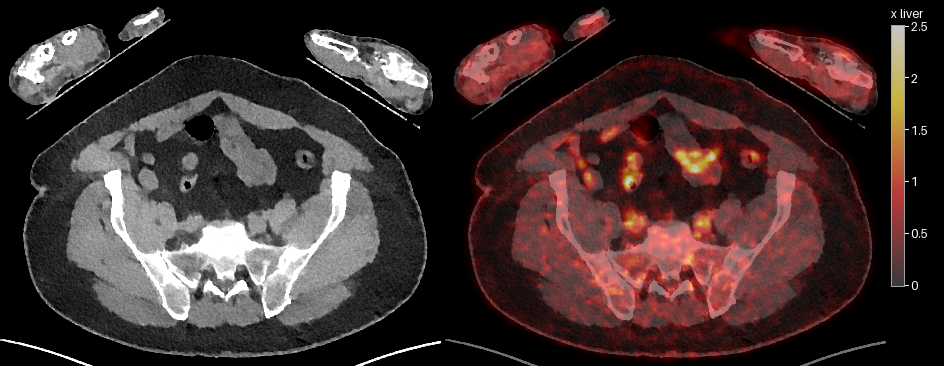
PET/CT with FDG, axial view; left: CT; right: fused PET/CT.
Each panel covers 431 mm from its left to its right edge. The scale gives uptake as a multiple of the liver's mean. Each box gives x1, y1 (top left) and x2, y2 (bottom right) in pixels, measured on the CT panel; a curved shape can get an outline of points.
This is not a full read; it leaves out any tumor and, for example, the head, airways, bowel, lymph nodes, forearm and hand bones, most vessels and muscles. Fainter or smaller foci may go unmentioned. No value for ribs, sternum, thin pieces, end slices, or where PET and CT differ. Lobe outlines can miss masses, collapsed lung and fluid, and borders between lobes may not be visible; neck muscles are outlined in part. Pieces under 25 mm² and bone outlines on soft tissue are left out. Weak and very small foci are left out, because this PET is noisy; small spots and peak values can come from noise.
Pelvic level.
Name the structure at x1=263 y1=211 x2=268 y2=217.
Left iliac artery.
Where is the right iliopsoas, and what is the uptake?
At x1=123 y1=185 x2=176 y2=250; mean uptake 0.3 times the liver's.
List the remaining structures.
Left iliac vein: x1=248 y1=217 x2=265 y2=233
Right iliac artery: x1=179 y1=221 x2=184 y2=228
Left deep back muscles: x1=229 y1=294 x2=258 y2=322; mean uptake 0.4 times the liver's
Right gluteus maximus: x1=89 y1=282 x2=165 y2=325; mean uptake 0.3 times the liver's
Right deep back muscles: x1=192 y1=294 x2=221 y2=324; mean uptake 0.5 times the liver's
Left ilium: outline 335,170 351,176 346,191 345,216 297,274 288,293 288,304 267,318 261,301 264,285 284,264 289,248 305,250 323,232 332,216 332,174; mean uptake 0.6 times the liver's
Right ilium: outline 111,170 120,171 122,218 126,232 146,253 159,251 166,269 188,293 189,307 185,319 167,313 157,286 112,226 112,196 104,184 104,174; mean uptake 0.6 times the liver's
Right gluteus medius: x1=68 y1=195 x2=155 y2=297; mean uptake 0.4 times the liver's
Right iliac vein: x1=182 y1=218 x2=196 y2=233
Left iliopsoas: x1=268 y1=177 x2=333 y2=244; mean uptake 0.4 times the liver's
Left gluteus maximus: x1=288 y1=286 x2=348 y2=319; mean uptake 0.3 times the liver's
Sacrum: x1=161 y1=225 x2=286 y2=289 and outline 209,280 224,296 240,280 245,282 248,289 241,290 224,299 222,296 208,290 204,292 204,283; mean uptake 0.7 times the liver's
Left gluteus medius: x1=296 y1=192 x2=375 y2=291; mean uptake 0.4 times the liver's
Right gluteus minimus: outline 99,188 107,192 111,225 121,244 112,240 103,230 99,200 95,194
Further areas of uptake in the abdomen or pelvis: x1=180 y1=177 x2=186 y2=184 and x1=245 y1=165 x2=253 y2=171; highest among them: peak above 2.5 times the liver's mean, the top of the scale.